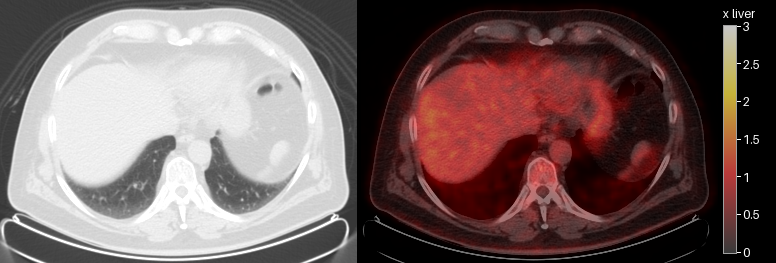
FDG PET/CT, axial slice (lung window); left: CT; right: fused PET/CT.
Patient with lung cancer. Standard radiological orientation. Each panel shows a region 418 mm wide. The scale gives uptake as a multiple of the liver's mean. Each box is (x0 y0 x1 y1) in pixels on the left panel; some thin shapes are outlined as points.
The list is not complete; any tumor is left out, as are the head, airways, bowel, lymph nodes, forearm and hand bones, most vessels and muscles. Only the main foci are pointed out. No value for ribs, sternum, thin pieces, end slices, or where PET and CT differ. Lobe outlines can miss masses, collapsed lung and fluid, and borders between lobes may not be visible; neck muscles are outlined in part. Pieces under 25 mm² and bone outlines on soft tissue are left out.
Lower chest and upper abdomen.
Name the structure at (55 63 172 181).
Liver, mean uptake on this slice 1.0 times the whole liver's mean.
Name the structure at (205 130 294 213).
Left lower lobe, mean uptake 0.3 times the liver's.
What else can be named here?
Left ribs: (270 50 274 54) and (292 64 303 80) and (308 102 315 123) and (288 155 308 189) and outline 198,185 218,208 237,217 238,220 231,220 209,211 197,192
Sternum: (173 38 190 44)
Spleen: (270 140 287 165) and (261 170 268 175)
Left upper lobe: (292 74 300 85)
Right ribs: (56 66 69 89) and (49 118 54 141) and (58 177 92 216) and outline 164,185 167,188 167,192 159,209 147,218 137,221 154,203
Right deep back muscles: (143 207 177 235); mean uptake 0.4 times the liver's
Aorta: (188 140 210 163); mean uptake 0.8 times the liver's
Stomach: (223 95 250 137); mean uptake 1.1 times the liver's
Left deep back muscles: (187 206 222 232); mean uptake 0.3 times the liver's
Myocardium: (206 68 245 119)
Vertebrae (parts of two levels): (161 158 204 209) and (179 205 185 219); mean uptake 0.9 times the liver's
Right ventricle: (177 59 230 105); mean uptake 0.7 times the liver's
Inferior vena cava: (152 113 177 135); mean uptake 0.9 times the liver's
Right lower lobe: (65 135 174 219); mean uptake 0.5 times the liver's